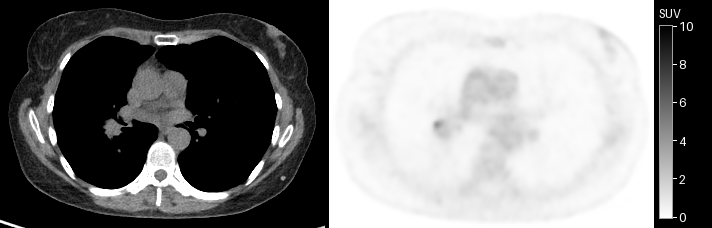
FDG PET/CT, axial slice; left: CT; right: PET, darker meaning more uptake.
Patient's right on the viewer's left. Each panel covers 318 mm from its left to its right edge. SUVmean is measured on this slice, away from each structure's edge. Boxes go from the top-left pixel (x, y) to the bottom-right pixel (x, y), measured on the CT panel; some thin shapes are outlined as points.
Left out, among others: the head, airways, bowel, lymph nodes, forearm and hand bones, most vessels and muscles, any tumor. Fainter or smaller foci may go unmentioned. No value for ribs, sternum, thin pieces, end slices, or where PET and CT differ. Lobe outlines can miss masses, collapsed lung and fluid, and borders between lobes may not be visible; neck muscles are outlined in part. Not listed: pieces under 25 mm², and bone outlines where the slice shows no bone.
The slice passes through the chest.
Left lower lobe (178, 128) to (270, 190): SUVmean 0.4. Right lower lobe (55, 117) to (156, 187): SUVmean 0.5. Right middle lobe, (54, 74) to (125, 123), SUVmean 0.3. Left upper lobe (157, 36) to (276, 136): SUVmean 0.3. Right upper lobe, (60, 37) to (151, 93), SUVmean 0.3. Aorta, (132, 68) to (161, 98) and (168, 127) to (190, 150), SUVmean 2.0. Pulmonary artery (162, 71) to (186, 98) and (127, 110) to (144, 119) and (200, 130) to (205, 135): SUVmean 1.9. The left deep back muscles are at (163, 188) to (193, 207), SUVmean 0.9. Right deep back muscles, (126, 187) to (155, 205), SUVmean 1.0. Left scapula: (279, 126) to (292, 146). Right scapula at (29, 111) to (43, 141). The sternum is at (154, 35) to (177, 44). Vertebrae (parts of two levels) at outline (159, 143) (168, 146) (173, 153) (172, 176) (185, 194) (170, 182) (162, 183) (168, 176) (163, 168) (153, 172) (156, 184) (149, 182) (132, 192) (148, 176) (148, 153) and (157, 189) to (160, 203). Right ribs: (60, 55) to (68, 69) and (48, 97) to (53, 112) and (49, 130) to (56, 145) and (61, 158) to (74, 179) and outline (144, 166) (147, 169) (146, 175) (131, 191) (116, 195) (103, 195) (91, 190) (117, 190) (125, 187) (137, 178). Left ribs: (257, 54) to (268, 68) and (275, 95) to (281, 109) and (271, 128) to (278, 144) and (246, 163) to (262, 184) and outline (177, 166) (185, 181) (196, 190) (205, 193) (227, 193) (227, 195) (222, 198) (207, 199) (188, 194) (174, 174).